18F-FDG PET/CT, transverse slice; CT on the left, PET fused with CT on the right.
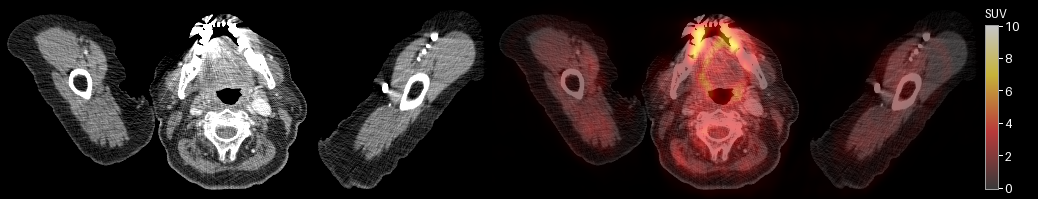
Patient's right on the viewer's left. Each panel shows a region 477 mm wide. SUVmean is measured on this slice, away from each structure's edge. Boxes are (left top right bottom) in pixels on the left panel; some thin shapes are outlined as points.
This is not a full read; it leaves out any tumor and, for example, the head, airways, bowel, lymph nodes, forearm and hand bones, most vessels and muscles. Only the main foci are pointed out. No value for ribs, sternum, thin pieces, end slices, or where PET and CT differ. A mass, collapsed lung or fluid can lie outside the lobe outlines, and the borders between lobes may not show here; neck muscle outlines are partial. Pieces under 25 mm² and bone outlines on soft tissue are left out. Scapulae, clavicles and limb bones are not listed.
Level of the upper cervical spine.
Cervical vertebra, (202 110 252 158), SUVmean 2.8.
Focal uptake at the level of the upper neck, over 4 cm in front of the spine, at (197 25 218 61): peak SUV 7.7 in this picture. Increased uptake at the level of the upper neck, over 4 cm in front of the spine, near the midline covers (206 23 252 97) (peak SUV 7.5 in this picture). Focal uptake at the level of the upper neck, left of the midline, in front of the spine, at (239 83 251 102): peak SUV 5.2 in this picture.